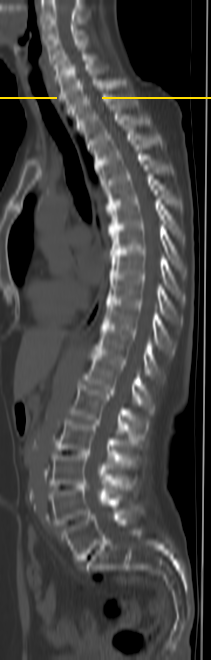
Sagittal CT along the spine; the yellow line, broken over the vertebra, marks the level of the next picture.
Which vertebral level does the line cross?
The line runs through the body of C7.
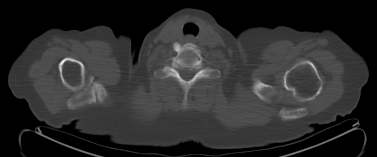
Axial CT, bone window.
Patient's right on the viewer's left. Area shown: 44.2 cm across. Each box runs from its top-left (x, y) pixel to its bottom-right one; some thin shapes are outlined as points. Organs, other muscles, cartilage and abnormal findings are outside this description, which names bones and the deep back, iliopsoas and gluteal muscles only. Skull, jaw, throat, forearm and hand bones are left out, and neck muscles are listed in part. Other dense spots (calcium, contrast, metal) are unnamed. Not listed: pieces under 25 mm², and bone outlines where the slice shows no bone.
Anatomy:
C7 vertebra: (170, 47) to (202, 68)
Part of T1: outline (164, 67) (174, 69) (184, 81) (191, 80) (203, 69) (216, 69) (219, 76) (209, 78) (198, 75) (186, 93) (184, 105) (184, 90) (176, 77) (154, 76) (156, 70)
Left clavicle: (254, 81) to (281, 100)
Right clavicle: (96, 84) to (105, 100)
Left humerus: (283, 60) to (322, 101)
Right humerus: (58, 57) to (87, 92)
Left scapula: (281, 105) to (306, 118)
Right scapula: (69, 77) to (97, 105)
Left deep back muscles (part): (192, 82) to (212, 105)
Right deep back muscles (part): (158, 80) to (179, 103)